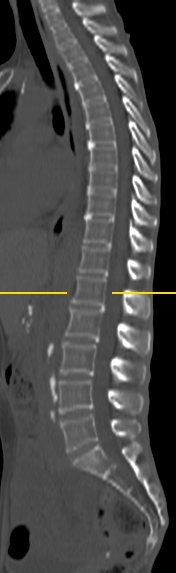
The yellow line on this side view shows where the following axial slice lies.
The line runs through the body of L1.
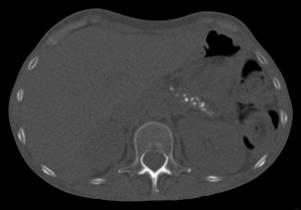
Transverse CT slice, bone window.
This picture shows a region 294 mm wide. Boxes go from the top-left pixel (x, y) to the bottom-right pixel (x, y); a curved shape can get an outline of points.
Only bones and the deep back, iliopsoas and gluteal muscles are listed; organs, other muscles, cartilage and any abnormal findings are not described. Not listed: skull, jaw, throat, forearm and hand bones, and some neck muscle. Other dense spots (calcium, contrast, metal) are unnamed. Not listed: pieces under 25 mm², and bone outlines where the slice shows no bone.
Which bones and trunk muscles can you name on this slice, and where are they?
Labeled structures:
- L1 vertebra: outline (149, 121) (165, 124) (171, 130) (171, 157) (175, 163) (189, 169) (177, 174) (161, 172) (157, 176) (157, 191) (152, 191) (152, 178) (148, 172) (130, 174) (118, 171) (135, 162) (135, 132)
- Left 8th rib: (255, 52) to (265, 63)
- Left 9th rib: (274, 78) to (279, 88)
- Left 10th rib: (281, 110) to (286, 125)
- Left 11th rib: (255, 155) to (266, 166)
- Left 12th rib: (207, 176) to (220, 180)
- Right 8th rib: (29, 56) to (37, 68)
- Right 9th rib: (18, 89) to (22, 100)
- Right 10th rib: (18, 127) to (25, 142)
- Right 11th rib: (41, 164) to (54, 175)
- Right 12th rib: (90, 178) to (103, 183)
- Left deep back muscles: (160, 173) to (206, 199)
- Right deep back muscles: (98, 178) to (149, 197)